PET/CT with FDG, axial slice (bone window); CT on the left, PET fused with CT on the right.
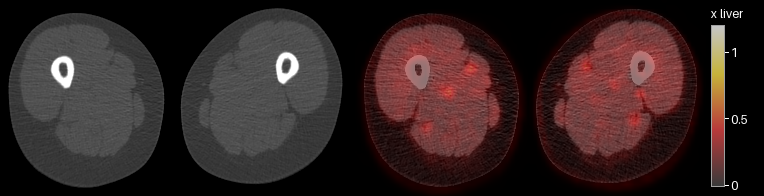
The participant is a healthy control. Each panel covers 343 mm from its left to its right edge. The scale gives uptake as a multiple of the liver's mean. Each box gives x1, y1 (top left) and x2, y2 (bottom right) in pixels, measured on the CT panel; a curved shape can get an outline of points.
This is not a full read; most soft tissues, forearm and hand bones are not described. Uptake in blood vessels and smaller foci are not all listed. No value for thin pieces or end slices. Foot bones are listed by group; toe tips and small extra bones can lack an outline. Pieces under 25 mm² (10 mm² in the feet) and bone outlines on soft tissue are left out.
The slice passes through the thighs.
On this slice:
Left femur: x1=275 y1=50 x2=299 y2=84; mean uptake 0.2 times the liver's
Right femur: x1=50 y1=54 x2=74 y2=89; mean uptake 0.1 times the liver's